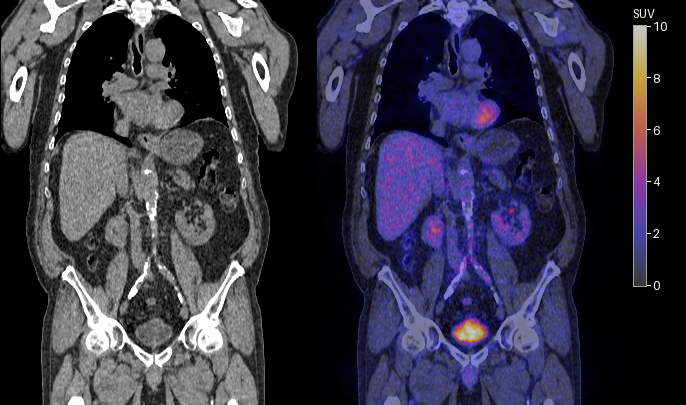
PET/CT with FDG, coronal reformat; CT on the left, PET fused with CT on the right.
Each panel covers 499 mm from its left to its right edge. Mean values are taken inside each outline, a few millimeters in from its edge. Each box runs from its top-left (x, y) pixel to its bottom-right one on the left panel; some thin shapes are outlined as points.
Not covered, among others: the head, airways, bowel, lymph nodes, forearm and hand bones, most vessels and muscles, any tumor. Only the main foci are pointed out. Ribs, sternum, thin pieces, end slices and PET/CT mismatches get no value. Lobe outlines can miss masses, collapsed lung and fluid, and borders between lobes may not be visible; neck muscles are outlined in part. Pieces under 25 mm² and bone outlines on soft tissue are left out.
The plane lies in the middle of the trunk.
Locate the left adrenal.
At (166, 186) to (176, 190).
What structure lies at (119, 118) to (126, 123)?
Right atrium.
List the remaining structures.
Left ventricle: (158, 111) to (163, 121)
IVC: (113, 142) to (128, 198) and (124, 202) to (140, 252) and (115, 120) to (129, 138); mean SUV 2.3, similar to the liver
Middle lobe of the right lung: (63, 90) to (112, 113); mean SUV 0.5, well below the liver
Upper lobe of the right lung: (65, 13) to (131, 95); mean SUV 0.5, well below the liver
Right scapula: outline (44, 0) (54, 0) (54, 3) (59, 7) (70, 6) (71, 4) (73, 4) (74, 2) (76, 2) (77, 0) (85, 0) (85, 1) (81, 1) (80, 3) (76, 3) (75, 5) (72, 5) (71, 6) (69, 6) (68, 8) (66, 8) (65, 10) (63, 11) (63, 12) (60, 12) (59, 14) (57, 15) (57, 18) (54, 22) (54, 25) (53, 26) (53, 31) (52, 31) (51, 33) (43, 33) (43, 32) (41, 31) (40, 29) (40, 26) (41, 24) (43, 23) (43, 22) (46, 22) (47, 21) (49, 21) (50, 20) (50, 17) (51, 16) (48, 10) (48, 7) (46, 5) (45, 5) (44, 3); mean SUV 1.1
Left iliopsoas muscle: outline (173, 234) (175, 234) (181, 245) (189, 251) (196, 262) (199, 268) (199, 282) (202, 285) (215, 281) (223, 270) (228, 268) (223, 284) (196, 314) (193, 314) (190, 310) (188, 300) (177, 275) (172, 250) and (214, 345) to (229, 374); mean SUV 1.1
Left iliac bone and acetabulum: outline (232, 261) (236, 261) (243, 268) (243, 273) (231, 281) (217, 313) (217, 323) (212, 327) (204, 327) (199, 334) (199, 338) (199, 334) (196, 334) (196, 346) (194, 348) (193, 346) (186, 348) (177, 340) (183, 326) (191, 317) (199, 315) (214, 294) (221, 288) (228, 275); mean SUV 1.3
Left iliac vein: (180, 306) to (187, 318) and (148, 272) to (152, 278)
Bladder: (135, 317) to (171, 346); peak above the display maximum of SUV 10
Vertebrae (parts of three levels): (136, 0) to (143, 3) and (130, 2) to (151, 18) and (136, 19) to (148, 25); mean SUV 2.0
Right common iliac vein: (134, 262) to (139, 267)
Right kidney: (110, 234) to (123, 243)
Upper lobe of the left lung: (154, 15) to (225, 117); mean SUV 0.5, well below the liver
Right iliac vein: (120, 302) to (126, 314)
Liver: (59, 131) to (116, 241) and (127, 150) to (133, 156); mean SUV 2.6
Left kidney: (177, 204) to (213, 245); mean SUV 2.7, similar to the liver
Right pelvic bone: outline (68, 266) (72, 266) (83, 290) (93, 300) (101, 314) (107, 319) (118, 322) (132, 343) (151, 354) (152, 363) (150, 365) (145, 365) (131, 346) (122, 346) (117, 350) (116, 348) (113, 350) (110, 348) (110, 339) (108, 338) (107, 340) (101, 331) (97, 331) (88, 325) (87, 315) (83, 310) (79, 294) (62, 276); mean SUV 1.2
Left atrium: (120, 90) to (162, 125); mean SUV 2.0, below the liver
Left iliac artery: outline (155, 259) (158, 259) (162, 262) (170, 272) (173, 279) (172, 282) (159, 271) and (179, 294) to (185, 305); mean SUV 2.6, similar to the liver
Portal or splenic vein: (172, 176) to (177, 181)
Heart muscle: (155, 101) to (181, 128); mean SUV 4.5, above the liver
Right gluteus medius: (51, 292) to (69, 338); mean SUV 1.1
Pancreas: (175, 171) to (194, 188); mean SUV 1.4, below the liver
Left gluteus medius: (233, 279) to (250, 333); mean SUV 1.0
Right iliac artery: outline (148, 257) (150, 259) (150, 265) (142, 284) (130, 297) (127, 297) (136, 279) (141, 275) (144, 262)
Right gluteus minimus: (68, 287) to (81, 329); mean SUV 1.0
Left ribs: outline (164, 2) (167, 2) (169, 6) (175, 7) (179, 11) (180, 16) (178, 14) (175, 14) (174, 12) (171, 12) (170, 10) (166, 10) (165, 8) (158, 8) (156, 6) (160, 6) and (192, 22) to (201, 29) and (206, 39) to (212, 48) and (214, 54) to (218, 63) and (218, 69) to (222, 78) and (220, 86) to (225, 96) and (225, 107) to (231, 119) and (232, 129) to (236, 140) and (238, 154) to (241, 162) and (242, 178) to (245, 186)
Lower lobe of the left lung: outline (186, 109) (197, 114) (208, 114) (209, 116) (225, 118) (226, 125) (213, 117) (200, 117) (187, 125) (181, 126)
Lower lobe of the right lung: (55, 107) to (112, 140) and (117, 137) to (128, 143); mean SUV 0.4, well below the liver
Left gluteus minimus: (222, 289) to (236, 336); mean SUV 0.9
Right ribs: (102, 0) to (128, 14) and (82, 22) to (90, 31) and (69, 43) to (75, 51) and (63, 58) to (69, 66) and (60, 75) to (64, 83) and (58, 94) to (64, 102) and (54, 112) to (59, 125) and (49, 139) to (53, 149) and (45, 163) to (48, 171) and (45, 187) to (48, 196)
Right iliopsoas muscle: (80, 253) to (126, 318) and (80, 354) to (95, 374); mean SUV 1.1
Right humerus: (10, 67) to (26, 102); mean SUV 0.8
Right femur: (85, 330) to (108, 353) and (68, 394) to (83, 404); mean SUV 0.8
Left pubis: (155, 347) to (171, 366); mean SUV 1.6
Left scapula: (218, 11) to (242, 36) and (238, 0) to (255, 8); mean SUV 1.0
Left humerus: (252, 52) to (268, 91) and (243, 26) to (247, 29); mean SUV 0.8
Stomach with its contents: (149, 129) to (203, 164); mean SUV 1.1, below the liver
Pulmonary artery: (107, 75) to (135, 91) and (147, 66) to (163, 78); mean SUV 1.5, below the liver
Left femur: (197, 328) to (221, 351) and (227, 397) to (237, 404); mean SUV 0.8
Aorta: (141, 172) to (156, 235) and (145, 39) to (164, 59); mean SUV 2.1, below the liver
On PET there is increased uptake at (193, 208) to (196, 213) and (200, 234) to (203, 237), in or next to the left kidney (brightest of these: SUV up to 5.4 here). On PET there is increased uptake at (114, 227) to (123, 235), in or next to the right kidney (SUV up to 6.1 here).